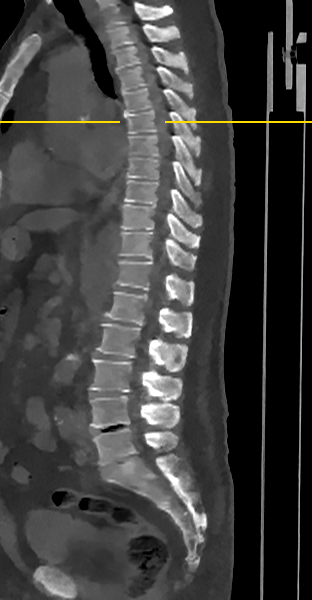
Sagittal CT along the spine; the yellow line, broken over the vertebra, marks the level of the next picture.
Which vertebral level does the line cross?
The line crosses the T6 vertebral body.
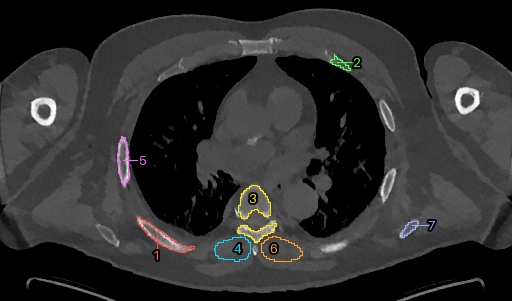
CT, axial slice, bone window.
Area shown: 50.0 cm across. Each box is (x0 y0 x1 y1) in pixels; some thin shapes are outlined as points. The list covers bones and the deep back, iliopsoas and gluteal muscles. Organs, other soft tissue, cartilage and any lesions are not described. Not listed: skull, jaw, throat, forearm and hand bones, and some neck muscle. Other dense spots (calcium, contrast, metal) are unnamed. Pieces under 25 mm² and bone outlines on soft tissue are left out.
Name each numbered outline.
1: right 6th rib
2: left 4th rib
3: T6 vertebra
4: right deep back muscles
5: right 5th rib
6: left deep back muscles
7: left scapula
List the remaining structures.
Part of T5: (252 245 257 255)
Left 5th rib: (380 99 394 130)
Left 6th rib: (381 168 396 202)
Left 7th rib: (309 239 350 252)
Right 4th rib: (158 71 171 81)
Sternum: (238 39 273 54)
Left humerus: (454 86 479 114)
Right humerus: (30 96 56 126)
Right scapula: (96 224 119 244)